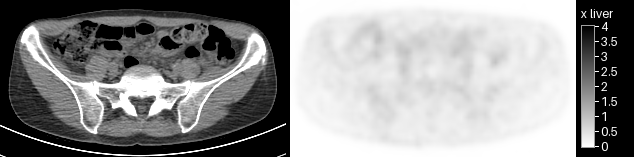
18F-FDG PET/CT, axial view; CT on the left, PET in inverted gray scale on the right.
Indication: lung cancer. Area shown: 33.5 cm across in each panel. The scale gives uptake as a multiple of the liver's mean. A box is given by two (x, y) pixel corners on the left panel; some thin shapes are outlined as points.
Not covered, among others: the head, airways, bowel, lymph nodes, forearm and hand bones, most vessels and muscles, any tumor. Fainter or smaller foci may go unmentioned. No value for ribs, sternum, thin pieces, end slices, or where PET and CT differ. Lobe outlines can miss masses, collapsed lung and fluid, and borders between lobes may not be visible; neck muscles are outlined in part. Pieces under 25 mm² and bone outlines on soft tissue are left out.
Pelvic level.
[{"structure": "left iliac artery", "location": "(173, 63)-(178, 70)"}, {"structure": "right iliac artery", "location": "(109, 61)-(115, 66)"}, {"structure": "left iliac vein", "location": "(168, 70)-(177, 78)"}, {"structure": "right iliac vein", "location": "(109, 66)-(117, 76)"}, {"structure": "left paraspinal muscles", "location": "(146, 115)-(176, 135)", "uptake": "about 0.3 x liver"}, {"structure": "right paraspinal muscles", "location": "(103, 114)-(136, 135)", "uptake": "about 0.3 x liver"}, {"structure": "left gluteus maximus", "location": "(200, 112)-(225, 126)"}, {"structure": "right gluteus maximus", "location": "(51, 107)-(77, 126)"}, {"structure": "left gluteus medius", "location": "(205, 64)-(261, 114)", "uptake": "about 0.3 x liver"}, {"structure": "right gluteus medius", "location": "outline (24, 54) (67, 90) (76, 103) (76, 114) (71, 115) (62, 110) (39, 92) (24, 65)", "uptake": "about 0.3 x liver"}, {"structure": "left iliopsoas muscle", "location": "(177, 59)-(238, 80)", "uptake": "about 0.3 x liver"}, {"structure": "right iliopsoas muscle", "location": "(53, 56)-(108, 80)", "uptake": "about 0.3 x liver"}, {"structure": "left iliac bone", "location": "outline (253, 33) (263, 42) (263, 59) (217, 86) (203, 103) (196, 123) (183, 132) (178, 123) (177, 108) (189, 93) (191, 83) (212, 81) (234, 69) (244, 57) (249, 37)", "uptake": "about 0.5 x liver"}, {"structure": "right iliac bone", "location": "outline (32, 26) (37, 30) (44, 52) (64, 76) (85, 84) (94, 82) (94, 93) (103, 107) (95, 133) (87, 130) (81, 123) (79, 106) (68, 86) (34, 59) (22, 42) (23, 33)", "uptake": "about 0.5 x liver"}, {"structure": "sacrum", "location": "(95, 74)-(189, 115)", "uptake": "about 0.5 x liver"}]